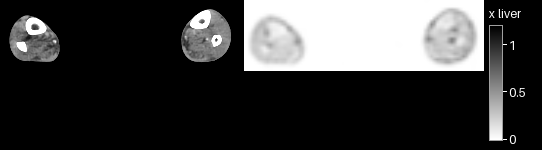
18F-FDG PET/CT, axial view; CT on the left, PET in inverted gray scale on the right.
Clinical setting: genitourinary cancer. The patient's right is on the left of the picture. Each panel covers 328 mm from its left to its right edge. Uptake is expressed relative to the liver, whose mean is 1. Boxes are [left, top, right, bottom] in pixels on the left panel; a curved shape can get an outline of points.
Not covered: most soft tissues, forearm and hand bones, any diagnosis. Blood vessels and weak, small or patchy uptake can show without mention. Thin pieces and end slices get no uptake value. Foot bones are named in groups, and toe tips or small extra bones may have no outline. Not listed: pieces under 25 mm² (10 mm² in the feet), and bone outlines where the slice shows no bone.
Lower legs.
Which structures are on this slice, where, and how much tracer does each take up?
Structures:
- Left fibula: [211, 35, 221, 46]
- Right fibula: [17, 42, 26, 51]
- Left tibia: [190, 10, 210, 29]; about 0.1 x liver
- Right tibia: [26, 17, 45, 34]; about 0.1 x liver